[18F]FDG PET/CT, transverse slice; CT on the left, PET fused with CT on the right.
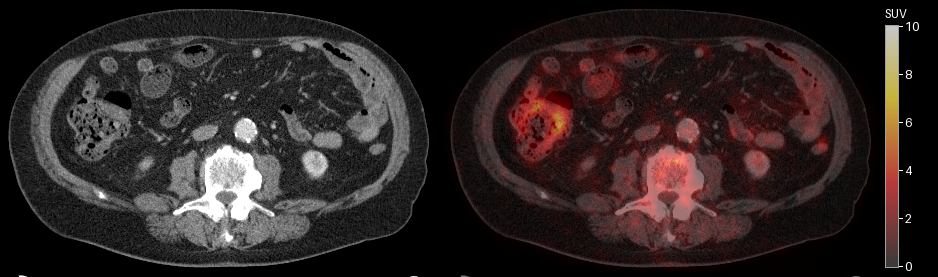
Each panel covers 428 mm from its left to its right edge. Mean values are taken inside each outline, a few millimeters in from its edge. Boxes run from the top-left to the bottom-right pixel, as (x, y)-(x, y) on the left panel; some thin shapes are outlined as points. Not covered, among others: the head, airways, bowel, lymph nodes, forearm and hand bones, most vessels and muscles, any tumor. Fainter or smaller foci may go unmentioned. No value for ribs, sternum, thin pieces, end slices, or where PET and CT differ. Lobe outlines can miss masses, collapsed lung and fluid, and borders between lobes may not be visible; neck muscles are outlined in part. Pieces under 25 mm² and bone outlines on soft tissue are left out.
Abdomen.
[{"structure": "left kidney", "location": "(302, 150)-(327, 177)", "uptake": "SUVmean 1.9"}, {"structure": "right kidney", "location": "(139, 156)-(153, 169)"}, {"structure": "aorta", "location": "(234, 118)-(256, 141)", "uptake": "SUVmean 1.7"}, {"structure": "inferior vena cava", "location": "(193, 124)-(216, 140)", "uptake": "SUVmean 1.1"}, {"structure": "left deep back muscles", "location": "(234, 212)-(304, 244)", "uptake": "SUVmean 1.0"}, {"structure": "right deep back muscles", "location": "(151, 212)-(219, 244)", "uptake": "SUVmean 1.0"}, {"structure": "left psoas", "location": "(256, 156)-(279, 198)", "uptake": "SUVmean 0.9"}, {"structure": "right psoas", "location": "(171, 153)-(196, 195)", "uptake": "SUVmean 1.1"}, {"structure": "vertebrae (parts of two levels)", "location": "outline (228, 147) (236, 155) (250, 155) (252, 167) (261, 181) (259, 187) (247, 192) (247, 197) (273, 215) (254, 208) (245, 218) (240, 218) (240, 210) (233, 204) (239, 196) (230, 189) (220, 189) (215, 193) (213, 197) (222, 206) (217, 204) (210, 214) (196, 208) (174, 214) (183, 205) (205, 194) (206, 162) (217, 150) and (214, 207)-(222, 217) and (231, 207)-(239, 218)", "uptake": "SUVmean 2.9"}]
There is also increased uptake at (109, 108)-(123, 135) and (89, 101)-(101, 112) (highest among them: peak SUV 5.9 in this picture), outside the named organs.